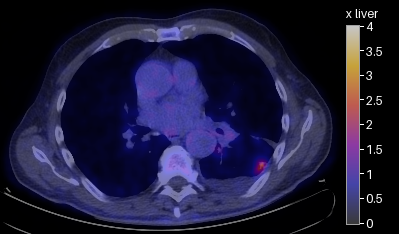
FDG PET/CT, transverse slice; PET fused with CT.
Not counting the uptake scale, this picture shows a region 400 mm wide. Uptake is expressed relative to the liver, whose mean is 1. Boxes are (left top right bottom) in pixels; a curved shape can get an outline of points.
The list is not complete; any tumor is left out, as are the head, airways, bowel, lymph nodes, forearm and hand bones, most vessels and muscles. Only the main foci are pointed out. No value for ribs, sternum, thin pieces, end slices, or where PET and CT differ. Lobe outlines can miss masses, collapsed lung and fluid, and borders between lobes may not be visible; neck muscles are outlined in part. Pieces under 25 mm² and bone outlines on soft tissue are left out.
Thoracic level.
[{"structure": "right lower lobe", "location": "(63 120 169 196) and (131 126 149 138)", "uptake": "mean uptake 0.3 times the liver's"}, {"structure": "right middle lobe", "location": "(61 63 137 130)", "uptake": "mean uptake 0.3 times the liver's"}, {"structure": "left upper lobe", "location": "(164 35 281 141)", "uptake": "mean uptake 0.2 times the liver's"}, {"structure": "right upper lobe", "location": "(84 39 156 73)", "uptake": "mean uptake 0.2 times the liver's"}, {"structure": "left atrium", "location": "(155 100 193 130)", "uptake": "mean uptake 0.8 times the liver's"}, {"structure": "aorta", "location": "(138 63 170 94) and (185 129 215 157)", "uptake": "mean uptake 0.8 times the liver's"}, {"structure": "pulmonary artery", "location": "(173 61 196 89)", "uptake": "mean uptake 0.8 times the liver's"}, {"structure": "left deep back muscles", "location": "(182 197 210 211)", "uptake": "mean uptake 0.4 times the liver's"}, {"structure": "right deep back muscles", "location": "(140 197 172 212)", "uptake": "mean uptake 0.4 times the liver's"}, {"structure": "left scapula", "location": "outline 310,111 311,123 303,134 305,138 301,146 278,167 280,161 297,144"}, {"structure": "right scapula", "location": "outline 33,147 45,155 58,174 65,178 74,179 77,184 71,183 58,176 47,162 41,161 35,156"}, {"structure": "sternum", "location": "(154 28 181 41)"}, {"structure": "vertebrae (parts of two levels)", "location": "(163 147 191 181) and (161 187 195 201) and (174 208 179 216)", "uptake": "mean uptake 1.0 times the liver's"}, {"structure": "right ribs", "location": "(98 41 106 49) and (57 91 64 110) and (56 127 63 143) and (63 150 73 167) and (82 179 105 201)"}, {"structure": "left ribs", "location": "(229 34 253 50) and (275 81 286 101) and (282 116 288 131) and (274 143 284 161) and (243 173 268 197) and (192 173 201 188)"}]
Focal uptake in the chest, left of the midline, at (255 160 265 172): peak uptake 2.2 times the liver's mean.